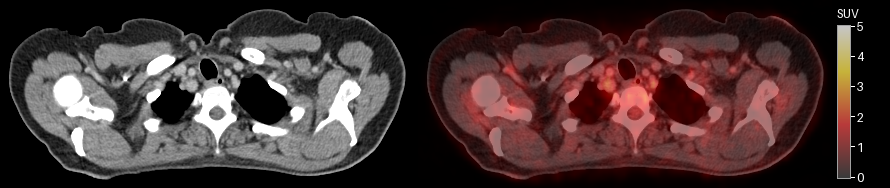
FDG PET/CT, axial slice; CT on the left, PET fused with CT on the right.
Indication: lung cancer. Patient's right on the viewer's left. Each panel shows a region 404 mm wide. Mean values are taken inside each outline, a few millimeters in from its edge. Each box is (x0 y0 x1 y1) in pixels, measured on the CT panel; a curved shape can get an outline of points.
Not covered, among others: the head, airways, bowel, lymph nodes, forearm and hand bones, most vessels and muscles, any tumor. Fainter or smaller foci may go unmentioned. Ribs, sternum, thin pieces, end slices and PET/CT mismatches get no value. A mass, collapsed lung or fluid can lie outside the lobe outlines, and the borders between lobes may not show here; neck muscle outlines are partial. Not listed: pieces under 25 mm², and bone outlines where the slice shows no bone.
The slice passes through the thoracic inlet.
Left upper lobe, (237 75 285 122), SUVmean 0.7. Right upper lobe at (152 83 191 120). Left deep back muscles, (223 124 251 150), SUVmean 0.9. Right deep back muscles, (180 124 213 148), SUVmean 0.9. Left clavicle at (242 49 265 64). Right clavicle (146 56 173 76): SUVmean 0.6. The right humerus is at (53 74 84 110), SUVmean 0.8. Left scapula, outline 347,79 359,87 359,93 347,104 354,123 356,140 353,144 350,133 339,120 327,123 314,134 319,123 329,116 328,108 340,84, SUVmean 1.0. Right scapula, (66 96 113 120) and (71 128 83 154), SUVmean 1.1. The vertebra is at (194 87 236 139), SUVmean 1.7. Right ribs at (147 91 160 102) and (193 95 199 104) and (146 120 159 130). Left ribs: (269 81 285 94) and (291 107 303 120) and (254 124 283 134).